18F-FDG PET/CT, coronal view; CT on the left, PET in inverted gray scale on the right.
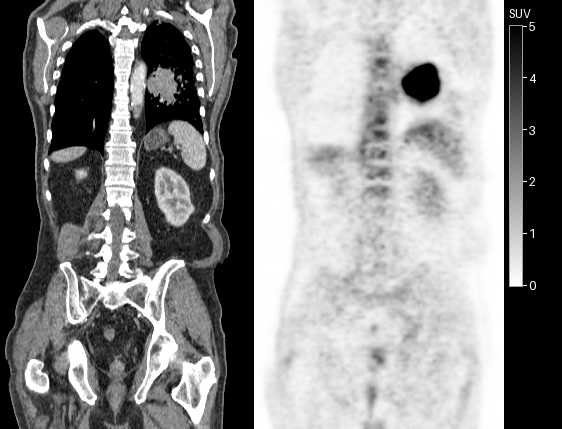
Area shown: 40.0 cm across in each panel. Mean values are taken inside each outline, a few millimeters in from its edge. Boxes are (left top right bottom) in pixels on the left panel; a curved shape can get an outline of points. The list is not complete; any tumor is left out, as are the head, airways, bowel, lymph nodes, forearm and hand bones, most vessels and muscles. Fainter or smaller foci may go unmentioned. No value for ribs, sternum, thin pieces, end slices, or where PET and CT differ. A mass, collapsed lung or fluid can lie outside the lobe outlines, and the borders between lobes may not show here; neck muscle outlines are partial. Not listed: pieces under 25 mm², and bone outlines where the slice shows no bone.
The plane lies in the back part of the trunk.
[{"structure": "left kidney", "location": "(154 167 194 226)", "uptake": "SUVmean 1.5"}, {"structure": "right kidney", "location": "(74 170 87 179)"}, {"structure": "liver", "location": "(50 148 85 162)", "uptake": "SUVmean 1.9"}, {"structure": "left lower lobe", "location": "(145 84 202 132) and (147 62 156 78)", "uptake": "SUVmean 0.6"}, {"structure": "right lower lobe", "location": "(48 51 112 153)", "uptake": "SUVmean 0.4"}, {"structure": "left upper lobe", "location": "(141 21 195 85)", "uptake": "SUVmean 0.4"}, {"structure": "right upper lobe", "location": "(62 30 108 72)", "uptake": "SUVmean 0.4"}, {"structure": "spleen", "location": "(168 120 205 169)", "uptake": "SUVmean 2.0"}, {"structure": "stomach", "location": "(144 127 167 149)", "uptake": "SUVmean 1.8"}, {"structure": "aorta", "location": "(130 62 145 117)", "uptake": "SUVmean 1.7"}, {"structure": "left deep back muscles", "location": "(128 0 148 18)", "uptake": "SUVmean 0.8"}, {"structure": "right deep back muscles", "location": "(101 0 119 21)", "uptake": "SUVmean 0.7"}, {"structure": "right gluteus maximus", "location": "(16 300 40 359) and outline 25,399 28,399 33,407 35,417 42,420 42,428 36,428 34,420 27,413", "uptake": "SUVmean 0.6"}, {"structure": "left gluteus medius", "location": "(168 272 209 351)", "uptake": "SUVmean 0.8"}, {"structure": "right gluteus medius", "location": "outline 55,270 61,270 65,281 65,317 61,325 50,325 47,328 40,341 36,355 29,359 27,357 27,348 45,312 46,290", "uptake": "SUVmean 0.7"}, {"structure": "left gluteus minimus", "location": "outline 171,324 194,348 193,353 186,351 178,342 170,331", "uptake": "SUVmean 0.8"}, {"structure": "left psoas", "location": "(135 197 150 261)", "uptake": "SUVmean 0.8"}, {"structure": "right psoas", "location": "(91 189 103 220)", "uptake": "SUVmean 0.8"}, {"structure": "left ilium, acetabulum and ischium", "location": "outline 171,259 183,260 183,265 169,279 165,295 162,298 162,308 164,309 165,331 171,335 177,347 167,360 167,366 151,380 143,400 137,404 134,396 135,390 142,383 146,374 148,348 154,332 154,324 145,316 149,292 151,291 151,281 161,266", "uptake": "SUVmean 1.0"}, {"structure": "right hip bone", "location": "(67 339 95 404)", "uptake": "SUVmean 0.8"}, {"structure": "right ilium", "location": "(60 262 84 323)", "uptake": "SUVmean 0.9"}, {"structure": "sacrum", "location": "(79 275 150 316)", "uptake": "SUVmean 1.2"}, {"structure": "left femur", "location": "(169 352 215 424)", "uptake": "SUVmean 0.6"}, {"structure": "right femur", "location": "(25 358 48 392)", "uptake": "SUVmean 0.6"}, {"structure": "left scapula", "location": "outline 187,2 190,8 197,13 203,13 205,9 211,9 208,21 212,43 214,77 211,95 209,95 209,90 213,77 210,39 204,24 196,20 185,8", "uptake": "SUVmean 0.8"}, {"structure": "right scapula", "location": "outline 37,19 41,19 42,21 42,23 44,26 44,31 45,32 45,35 47,36 49,39 59,39 60,37 64,35 66,31 66,26 67,26 67,31 65,35 62,37 61,40 59,40 58,42 58,41 56,40 55,42 52,42 50,45 50,55 48,58 48,63 44,69 44,78 46,82 46,85 47,86 47,89 46,89 45,91 45,88 44,87 44,82 43,81 43,73 44,72 44,69 45,68 45,66 46,65 46,62 48,59 48,47 45,41 43,40 42,37 40,35 38,31 38,26 37,25", "uptake": "SUVmean 0.9"}, {"structure": "vertebrae (parts of 17 levels)", "location": "(121 6 127 14) and (142 7 148 14) and (118 17 134 25) and (102 21 120 33) and (129 24 138 33) and (114 39 133 57) and (115 58 133 72) and (115 73 128 85) and (115 86 127 98) and (115 101 128 113) and (110 116 130 128) and (107 131 134 145) and (105 148 134 164) and (105 167 134 186) and (107 187 132 205) and (123 208 130 218) and (102 210 108 218) and (88 227 110 243) and (123 229 134 241) and (93 244 110 261) and (121 245 136 259) and (86 251 89 254) and (90 262 106 276) and (120 262 141 276)", "uptake": "SUVmean 2.0"}, {"structure": "right ribs", "location": "outline 97,19 101,22 100,25 90,25 89,27 85,27 84,29 76,33 80,26 82,26 85,22 96,21 and (109 36 114 44) and (62 41 70 50) and (57 58 62 65) and (53 71 59 80) and (50 86 54 95) and (50 105 53 115) and (48 131 50 141) and (43 159 47 169) and (46 191 49 199)"}, {"structure": "left ribs", "location": "(156 11 171 20) and (138 24 145 31) and (184 32 191 38) and (134 37 137 46) and (192 47 197 53) and (196 60 200 66) and (196 73 201 80) and (198 88 203 96) and (201 107 203 115) and (204 133 207 143) and (210 170 214 181) and (203 214 209 222)"}]
An area of increased uptake lies in the chest, left of the midline, next to the left lower lobe and the left upper lobe, covering (148 64 185 102); peak above SUV 5, the top of the scale.